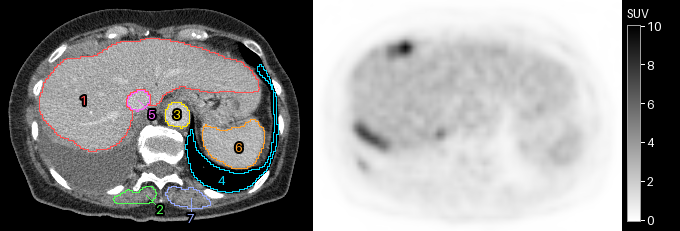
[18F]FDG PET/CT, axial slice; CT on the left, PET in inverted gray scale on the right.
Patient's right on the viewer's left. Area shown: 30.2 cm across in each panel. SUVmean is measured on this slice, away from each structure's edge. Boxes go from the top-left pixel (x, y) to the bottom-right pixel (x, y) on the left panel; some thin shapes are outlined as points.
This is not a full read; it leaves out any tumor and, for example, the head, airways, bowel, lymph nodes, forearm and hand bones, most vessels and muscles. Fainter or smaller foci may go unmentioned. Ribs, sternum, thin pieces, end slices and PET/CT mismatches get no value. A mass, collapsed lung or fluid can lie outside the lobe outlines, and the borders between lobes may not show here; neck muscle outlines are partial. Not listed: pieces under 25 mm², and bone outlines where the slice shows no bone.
Level of the lung bases and upper abdomen.
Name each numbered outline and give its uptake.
1: liver, SUVmean 2.5 away from the focus
2: right deep back muscles, SUVmean 1.0
3: aorta, SUVmean 1.9, below the liver
4: left lower lobe
5: inferior vena cava, SUVmean 1.9, below the liver
6: spleen, SUVmean 2.0, below the liver
7: left deep back muscles, SUVmean 1.0
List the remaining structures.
Left upper lobe: (239, 44) to (261, 66)
Stomach: (188, 90) to (259, 126); SUVmean 2.1, below the liver
Vertebrae (parts of two levels): (142, 126) to (181, 140) and (142, 152) to (182, 163) and (134, 173) to (181, 189)
Right ribs: (50, 46) to (65, 61) and (34, 81) to (41, 94) and (33, 121) to (36, 138) and (50, 169) to (69, 188) and (107, 186) to (123, 194)
Left ribs: (244, 41) to (261, 55) and (273, 79) to (279, 94) and (279, 116) to (283, 132) and (250, 170) to (269, 191) and (205, 190) to (222, 197)
A focus of increased uptake lies at the edge of the liver, at (123, 130) to (130, 137); peak SUV 5.2 in this picture.
There is also increased uptake at (41, 121) to (76, 150) and (74, 40) to (100, 58) (brightest of these: peak SUV 9.5 in this picture).